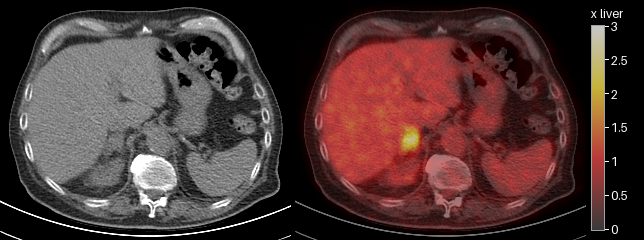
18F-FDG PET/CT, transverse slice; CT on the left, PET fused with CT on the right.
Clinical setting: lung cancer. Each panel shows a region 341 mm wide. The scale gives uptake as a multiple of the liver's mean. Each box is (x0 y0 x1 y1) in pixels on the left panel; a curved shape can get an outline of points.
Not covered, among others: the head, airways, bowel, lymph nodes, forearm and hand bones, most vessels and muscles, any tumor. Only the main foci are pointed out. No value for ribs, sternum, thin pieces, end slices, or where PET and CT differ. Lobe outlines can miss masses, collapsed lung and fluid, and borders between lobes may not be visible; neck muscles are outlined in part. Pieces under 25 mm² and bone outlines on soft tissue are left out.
The slice passes through the abdomen.
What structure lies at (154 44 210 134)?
Stomach with its contents, about 0.6 x liver.
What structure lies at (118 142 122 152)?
Right adrenal.
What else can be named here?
Aorta: (146 127 171 153); about 0.8 x liver
Right paraspinal muscles: (108 199 145 214); about 0.4 x liver
Left paraspinal muscles: (158 202 202 218); about 0.3 x liver
Vertebrae (parts of two levels): (136 156 170 166) and (132 162 136 171) and (139 191 146 202) and (161 197 166 204) and (142 199 163 217)
Left ribs: (255 85 263 97) and (262 110 269 122) and (265 132 270 146) and (251 163 259 178) and (212 199 229 208)
Liver: (28 37 164 182) and (110 134 122 148); mean uptake on this slice 1.0 times the whole liver's mean away from the focus
Right kidney: (90 158 123 185)
Spleen: (187 139 256 195); about 0.8 x liver
Right ribs: (25 85 31 100) and (20 115 26 129) and (25 143 32 159) and (46 178 63 194) and (86 200 108 206)
IVC: (109 118 128 131) and (109 136 113 141)
There is a focus of increased uptake at the edge of the liver (up to 2.6 x liver), at (108 132 122 146).